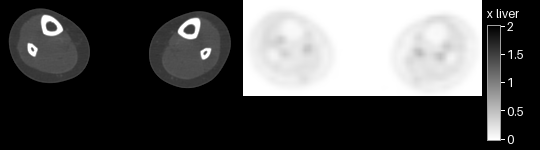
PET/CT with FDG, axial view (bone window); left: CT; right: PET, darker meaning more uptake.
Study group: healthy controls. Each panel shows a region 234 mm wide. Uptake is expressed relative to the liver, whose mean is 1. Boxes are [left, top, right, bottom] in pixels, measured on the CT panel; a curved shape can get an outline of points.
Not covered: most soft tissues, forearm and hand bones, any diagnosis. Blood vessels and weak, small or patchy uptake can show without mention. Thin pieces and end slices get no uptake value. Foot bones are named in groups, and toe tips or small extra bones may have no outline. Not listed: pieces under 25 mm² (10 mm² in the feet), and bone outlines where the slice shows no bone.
Lower legs.
Anatomy and uptake:
Left fibula: [200, 47, 211, 59]
Right fibula: [27, 42, 37, 56]
Left tibia: [177, 17, 201, 40]; mean uptake 0.1 times the liver's
Right tibia: [40, 14, 62, 37]; mean uptake 0.1 times the liver's